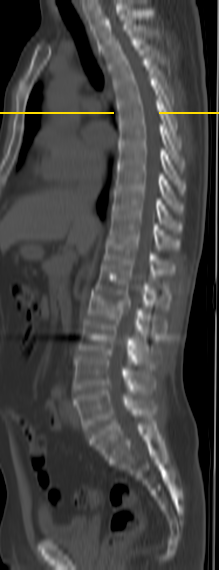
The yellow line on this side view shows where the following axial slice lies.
The line runs through the body of T6.
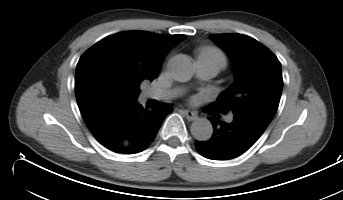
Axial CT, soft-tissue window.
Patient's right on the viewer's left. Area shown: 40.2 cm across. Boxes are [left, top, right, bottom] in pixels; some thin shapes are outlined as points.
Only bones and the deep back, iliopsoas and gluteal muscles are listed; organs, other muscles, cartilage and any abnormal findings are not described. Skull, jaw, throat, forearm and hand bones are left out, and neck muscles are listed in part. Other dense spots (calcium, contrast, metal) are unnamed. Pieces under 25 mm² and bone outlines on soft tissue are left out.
[{"structure": "part of T5", "location": "[170, 156, 174, 160]"}, {"structure": "T6", "location": "[162, 114, 187, 142] and [157, 145, 187, 155]"}, {"structure": "left rib 3", "location": "[240, 30, 256, 39]"}, {"structure": "left rib 4", "location": "[277, 53, 285, 65]"}, {"structure": "left rib 5", "location": "[283, 72, 288, 83]"}, {"structure": "left rib 6", "location": "[278, 95, 285, 114]"}, {"structure": "left rib 7", "location": "outline 266,133 258,148 235,165 202,164 187,145 188,142 193,151 206,159 230,161 245,153"}, {"structure": "right rib 3", "location": "[96, 32, 112, 41]"}, {"structure": "right rib 4", "location": "[70, 56, 78, 66]"}, {"structure": "right rib 5", "location": "[68, 77, 73, 90]"}, {"structure": "right rib 6", "location": "[71, 103, 79, 121]"}, {"structure": "right rib 7", "location": "outline 91,138 110,152 125,156 155,147 144,160 115,160 104,156 91,143"}, {"structure": "sternum", "location": "[169, 25, 195, 34]"}, {"structure": "left scapula", "location": "[260, 111, 306, 152]"}, {"structure": "right scapula", "location": "outline 46,114 52,116 61,124 82,147 92,149 94,152 87,151 77,146 60,125 55,123 48,124 44,117"}, {"structure": "left paraspinal muscles", "location": "[175, 155, 202, 175]"}, {"structure": "right paraspinal muscles", "location": "[144, 153, 168, 173]"}]